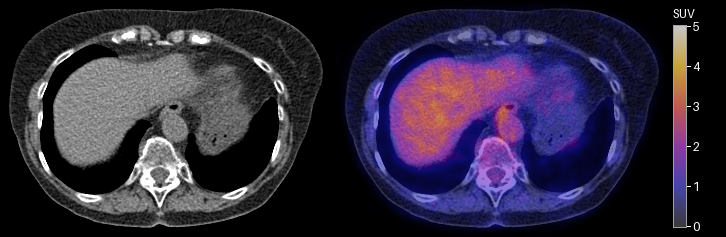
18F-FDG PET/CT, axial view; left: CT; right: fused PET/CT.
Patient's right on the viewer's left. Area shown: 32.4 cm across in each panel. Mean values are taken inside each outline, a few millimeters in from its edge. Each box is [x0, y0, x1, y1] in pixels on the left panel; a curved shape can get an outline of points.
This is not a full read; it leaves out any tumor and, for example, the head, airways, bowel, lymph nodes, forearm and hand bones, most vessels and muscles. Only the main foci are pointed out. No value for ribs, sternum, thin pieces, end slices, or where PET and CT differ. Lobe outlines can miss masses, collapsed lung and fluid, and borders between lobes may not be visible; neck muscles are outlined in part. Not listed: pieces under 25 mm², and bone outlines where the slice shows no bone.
Level of the lung bases and upper abdomen.
Outlined structures:
Liver: [54, 54, 194, 161]; SUVmean about 2.6
Left lower lobe: [186, 99, 277, 190]; SUVmean about 0.5, well below the liver
Right lower lobe: outline 72,57 74,60 91,59 78,65 62,80 51,102 54,145 67,163 83,169 113,159 128,132 141,120 148,122 137,142 137,156 131,172 107,192 80,192 66,184 52,172 41,145 44,92 55,69 and [106, 51, 113, 55]; SUVmean about 0.6, well below the liver
Right middle lobe: [69, 46, 110, 59]
Stomach: [209, 111, 242, 138]
Myocardium: [218, 77, 245, 104]
Right ventricle: [206, 65, 230, 81]
Aorta: [161, 114, 188, 142]; SUVmean about 2.2, below the liver
Inferior vena cava: [129, 105, 153, 118]
Left deep back muscles: [166, 191, 214, 212]; SUVmean about 0.9
Right deep back muscles: [106, 189, 153, 212]; SUVmean about 1.0
Vertebrae (parts of two levels): [140, 137, 179, 182] and outline 141,183 151,183 155,188 163,188 171,183 177,183 177,185 165,194 162,202 158,205 151,191 143,187; SUVmean about 1.7
Right ribs: [54, 51, 71, 64] and [38, 83, 46, 98] and [38, 112, 42, 128] and [40, 152, 50, 175] and [128, 164, 140, 181] and [78, 194, 100, 201]
Left ribs: [254, 59, 271, 71] and [274, 80, 284, 93] and [278, 106, 282, 119] and [272, 140, 279, 161] and [179, 164, 191, 181] and [223, 188, 245, 198]